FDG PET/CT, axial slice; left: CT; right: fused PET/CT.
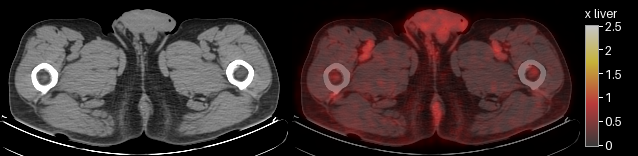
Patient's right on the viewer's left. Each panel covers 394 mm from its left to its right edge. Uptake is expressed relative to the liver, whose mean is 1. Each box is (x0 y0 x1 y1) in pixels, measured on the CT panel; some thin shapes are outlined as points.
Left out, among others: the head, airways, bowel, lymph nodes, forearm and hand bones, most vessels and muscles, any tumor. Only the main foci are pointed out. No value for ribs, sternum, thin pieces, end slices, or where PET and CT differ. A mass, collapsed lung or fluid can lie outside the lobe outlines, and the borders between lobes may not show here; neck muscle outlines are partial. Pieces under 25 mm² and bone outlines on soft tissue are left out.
Level of the upper thighs, below the pelvic bones.
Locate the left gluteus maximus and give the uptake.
At (183 95 252 132); mean uptake 0.2 times the liver's.
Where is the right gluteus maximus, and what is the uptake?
At (43 97 111 134); mean uptake 0.3 times the liver's.
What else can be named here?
Right femur: (31 63 57 93); mean uptake 0.4 times the liver's
Left femur: (226 60 253 90); mean uptake 0.4 times the liver's